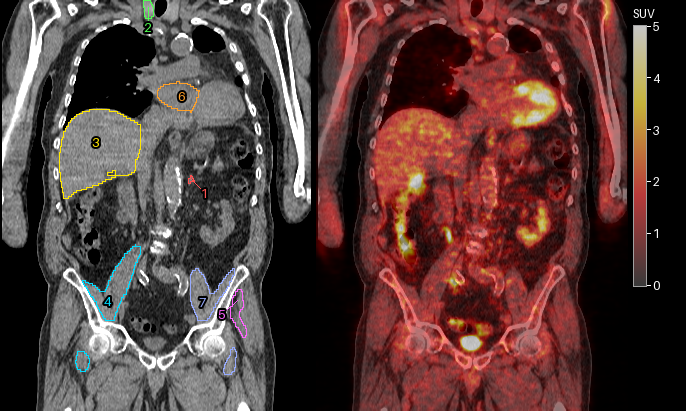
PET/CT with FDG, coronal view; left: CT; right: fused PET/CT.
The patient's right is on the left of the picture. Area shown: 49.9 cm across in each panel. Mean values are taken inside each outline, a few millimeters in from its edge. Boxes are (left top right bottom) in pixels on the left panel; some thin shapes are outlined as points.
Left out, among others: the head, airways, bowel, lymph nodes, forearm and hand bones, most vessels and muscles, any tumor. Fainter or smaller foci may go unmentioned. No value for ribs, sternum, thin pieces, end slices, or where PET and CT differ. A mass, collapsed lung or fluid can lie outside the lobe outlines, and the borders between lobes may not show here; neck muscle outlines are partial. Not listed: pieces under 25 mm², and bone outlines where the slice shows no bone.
The plane lies in the middle of the trunk.
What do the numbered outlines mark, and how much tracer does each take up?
1: left adrenal gland
2: right thyroid lobe, SUVmean 1.4
3: liver, SUVmean 2.0 outside the focus
4: right iliopsoas, SUVmean 1.3
5: left gluteus minimus, SUVmean 1.1
6: left atrium, SUVmean 1.7
7: left iliopsoas, SUVmean 1.1
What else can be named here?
Urinary bladder: (143 338 165 350); peak above SUV 5, the top of the scale
Left kidney: (200 199 234 245); SUVmean 3.0
Right kidney: (116 214 118 219)
Right lower lobe: (65 75 150 123); SUVmean 0.4
Right middle lobe: (99 77 151 98); SUVmean 0.7
Left upper lobe: (193 26 224 52) and (235 77 241 85); SUVmean 0.3
Right upper lobe: (77 24 154 82); SUVmean 0.5
Pancreas: (212 158 223 172); SUVmean 1.3
Stomach: (185 131 213 159); SUVmean 1.7
Left thyroid lobe: (162 0 178 22); SUVmean 1.5
Myocardium: outline 214,79 225,81 234,86 243,103 243,113 239,119 227,125 200,127 191,121 191,114 200,120 222,120 234,114 237,110 235,98 226,87 214,85 213,87 200,89 202,84; SUVmean 3.0
Right atrium: (153 107 182 123); SUVmean 1.3
Left ventricle: (192 86 236 119); SUVmean 3.3
Aorta: (163 154 180 213) and (171 38 189 55); SUVmean 1.7
Left iliac artery: (171 268 187 296) and (183 313 187 318); SUVmean 1.6
Right iliac artery: (139 272 147 284) and (122 302 128 307)
Left iliac vein: (153 263 174 282) and (186 313 194 324); SUVmean 1.7
Right common iliac vein: (136 255 146 277)
Right iliac vein: (119 306 123 318)
Inferior vena cava: outline 151,109 154,117 159,122 168,124 168,127 162,136 154,141 152,153 149,156 150,175 143,191 145,199 143,209 138,189 136,160 141,149 141,122 144,114; SUVmean 1.4
Portal and splenic vein: (197 165 203 174)
Pulmonary artery: (143 56 198 83); SUVmean 1.3
Left gluteus medius: (242 282 259 333); SUVmean 1.2
Right gluteus medius: (49 293 68 335); SUVmean 1.0
Right gluteus minimus: (68 283 81 326); SUVmean 1.0
Left hip bone around the acetabulum: outline 238,265 246,266 248,275 232,291 224,315 223,326 220,331 207,338 203,352 201,350 191,352 189,348 183,346 183,340 188,335 190,328 200,323 208,323 214,316 214,312 230,286; SUVmean 1.4
Left pubic bone: (157 351 175 371); SUVmean 1.6
Right hip bone around the acetabulum: outline 68,266 74,268 76,275 93,300 100,318 103,321 109,321 125,328 128,337 134,344 129,344 120,352 112,352 110,350 107,340 100,333 96,333 91,326 80,291 63,277 63,272; SUVmean 1.5
Right pubic bone: (136 349 154 369); SUVmean 1.9
Left clavicle: (219 0 231 3)
Right clavicle: (84 0 96 5)
Left femur: (204 336 224 356) and (237 400 249 410); SUVmean 1.0
Right femur: (88 332 109 354) and (64 407 71 410); SUVmean 1.1
Left humerus: outline 260,0 287,0 290,6 286,29 295,97 303,131 302,187 304,196 296,196 294,194 294,180 299,162 297,148 286,108 280,71 269,26 257,12; SUVmean 0.8
Right humerus: outline 34,0 54,0 59,8 59,16 51,20 43,28 36,67 31,75 22,104 9,133 4,153 3,141 5,133 12,119 19,86 23,80 29,57 32,37 32,17 29,4; SUVmean 0.8
Left scapula: (241 4 250 12)
Right scapula: (68 4 76 14)
Right ribs: (113 19 128 23) and (96 26 105 31) and (82 39 88 48) and (74 56 79 65) and (69 75 75 85) and (65 94 70 106) and (59 116 64 127) and (53 139 59 147) and (53 167 57 177) and (56 203 59 211)
Left ribs: (191 19 206 23) and (214 28 223 35) and (230 43 235 52) and (235 62 242 70) and (243 75 248 83) and (249 105 254 115) and (255 122 260 134) and (257 145 260 153) and (256 167 260 177) and (251 195 256 204)
Increased uptake in or close to the left kidney lies at (209 235 217 237), (224 221 226 224) and (224 227 227 228); brightest of these: peak SUV 4.6 in this picture.
There is a focus of increased uptake over the liver (peak above SUV 5, the top of the scale), at (93 175 106 189).
There is increased uptake outside the named organs at (83 235 92 250), (82 223 87 232), (134 280 140 284) and (135 321 138 322) (highest among them: peak above SUV 5, the top of the scale). Uptake is also increased at (130 229 134 241) (peak above SUV 5, the top of the scale).